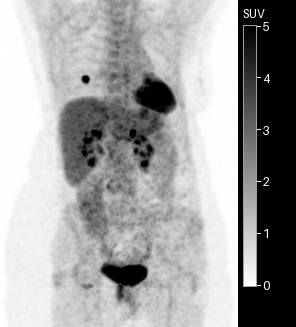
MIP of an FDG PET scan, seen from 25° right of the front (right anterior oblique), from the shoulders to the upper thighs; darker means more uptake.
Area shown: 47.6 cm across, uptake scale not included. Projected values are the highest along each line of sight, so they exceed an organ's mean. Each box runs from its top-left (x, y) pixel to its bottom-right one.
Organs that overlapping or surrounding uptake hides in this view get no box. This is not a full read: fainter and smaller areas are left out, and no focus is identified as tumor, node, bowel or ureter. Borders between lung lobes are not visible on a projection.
Visible uptake, head to foot:
- Heart: (113, 64) to (177, 119); peak above SUV 5, the top of the scale
- Liver: (58, 97) to (167, 194); projected value about SUV 3.1
- Left kidney: (124, 121) to (159, 176); peak above SUV 5, the top of the scale
- Right kidney: (72, 128) to (107, 173); peak above SUV 5, the top of the scale
- Urinary bladder: (99, 262) to (148, 287); peak above SUV 5, the top of the scale
A focus of increased uptake lies in the right lung field, in or next to the right lower lobe, at (82, 75) to (90, 83); peak above SUV 5, the top of the scale.
Further increased uptake at (117, 284) to (124, 291) (peak SUV 4.8 in this picture) lies outside the named organs, though on this projection it may overlap them.